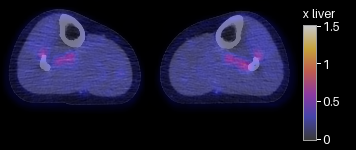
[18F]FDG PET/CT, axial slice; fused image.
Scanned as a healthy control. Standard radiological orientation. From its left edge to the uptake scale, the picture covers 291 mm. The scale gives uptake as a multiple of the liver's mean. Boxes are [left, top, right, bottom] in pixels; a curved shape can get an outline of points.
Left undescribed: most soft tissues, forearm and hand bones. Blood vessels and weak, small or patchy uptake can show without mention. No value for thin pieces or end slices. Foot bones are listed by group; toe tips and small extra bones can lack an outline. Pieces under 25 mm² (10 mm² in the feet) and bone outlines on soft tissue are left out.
The slice passes through the lower legs.
| Structure | Location | Uptake |
|---|---|---|
| left fibula | [248, 57, 259, 70] | - |
| right fibula | [40, 55, 49, 70] | - |
| left tibia | [215, 15, 243, 48] | mean uptake 0.1 times the liver's |
| right tibia | [59, 14, 84, 47] | mean uptake 0.1 times the liver's |